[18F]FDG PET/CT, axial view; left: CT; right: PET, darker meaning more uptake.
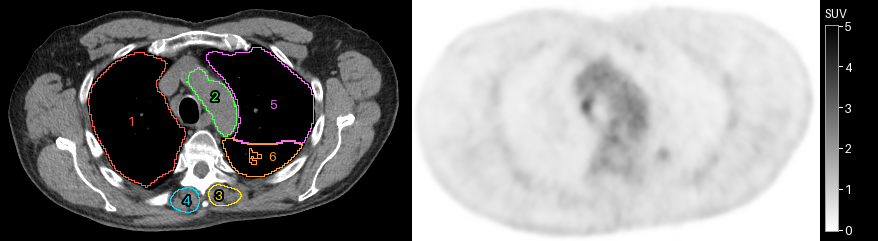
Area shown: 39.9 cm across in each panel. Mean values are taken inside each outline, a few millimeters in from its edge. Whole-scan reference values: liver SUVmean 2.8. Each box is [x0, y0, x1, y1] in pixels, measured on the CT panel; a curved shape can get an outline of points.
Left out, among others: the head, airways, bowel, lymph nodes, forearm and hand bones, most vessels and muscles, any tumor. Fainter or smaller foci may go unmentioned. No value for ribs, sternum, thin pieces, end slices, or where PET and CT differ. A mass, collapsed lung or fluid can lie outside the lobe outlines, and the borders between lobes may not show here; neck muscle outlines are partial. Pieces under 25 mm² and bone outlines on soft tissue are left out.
Thoracic level.
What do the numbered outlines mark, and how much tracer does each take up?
1: right upper lobe, SUVmean 0.5, well below the liver
2: aorta, SUVmean 2.1, below the liver
3: left deep back muscles, SUVmean 0.8
4: right deep back muscles, SUVmean 0.8
5: left upper lobe, SUVmean 0.4, well below the liver
6: left lower lobe, SUVmean 0.7, well below the liver
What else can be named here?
Right lower lobe: [148, 171, 171, 187]
Left scapula: outline 349,114 353,116 353,120 341,129 337,150 319,170 315,181 316,191 300,199 300,195 311,186 323,161 337,146 337,118
Right scapula: outline 59,137 74,143 76,163 80,172 103,193 115,209 107,209 102,195 78,174 72,154 57,145 56,141
Sternum: [163, 31, 228, 50]
Vertebrae (parts of two levels): [185, 130, 218, 155] and [180, 155, 234, 191]; SUVmean 1.8
Right ribs: [113, 46, 131, 59] and [80, 75, 91, 103] and [87, 133, 101, 157] and [175, 155, 184, 172] and [103, 169, 122, 187] and [152, 196, 166, 203]
Left ribs: [273, 48, 292, 68] and [312, 82, 322, 102] and [311, 119, 322, 145] and [216, 154, 233, 172] and [269, 159, 302, 182]